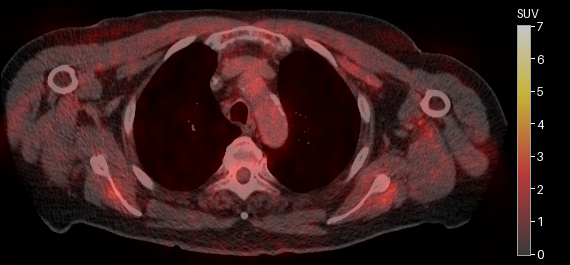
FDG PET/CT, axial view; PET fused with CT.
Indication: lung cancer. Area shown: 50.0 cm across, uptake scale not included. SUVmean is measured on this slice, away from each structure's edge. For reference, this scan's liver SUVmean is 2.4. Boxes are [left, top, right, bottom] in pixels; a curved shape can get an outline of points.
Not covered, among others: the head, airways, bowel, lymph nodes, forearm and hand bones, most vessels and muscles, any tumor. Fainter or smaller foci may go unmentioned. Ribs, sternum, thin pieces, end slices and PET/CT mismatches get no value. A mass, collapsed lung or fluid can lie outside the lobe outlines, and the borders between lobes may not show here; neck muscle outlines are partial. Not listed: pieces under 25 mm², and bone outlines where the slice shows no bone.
The slice passes through the chest.
[{"structure": "left lower lobe", "location": "[268, 158, 336, 191]", "uptake": "SUVmean about 0.4, well below the liver"}, {"structure": "left upper lobe", "location": "[266, 55, 359, 172]", "uptake": "SUVmean about 0.5, well below the liver"}, {"structure": "right upper lobe", "location": "[134, 45, 239, 189]", "uptake": "SUVmean about 0.5, well below the liver"}, {"structure": "aorta", "location": "[243, 79, 287, 146]", "uptake": "SUVmean about 1.6, below the liver"}, {"structure": "left deep back muscles", "location": "[248, 193, 282, 218]", "uptake": "SUVmean about 0.6"}, {"structure": "right deep back muscles", "location": "[200, 192, 237, 217]", "uptake": "SUVmean about 0.8"}, {"structure": "left humerus", "location": "[421, 90, 449, 116]", "uptake": "SUVmean about 0.8"}, {"structure": "right humerus", "location": "[48, 65, 77, 93]", "uptake": "SUVmean about 0.8"}, {"structure": "left scapula", "location": "outline 379,174 388,177 389,181 385,189 370,194 359,207 341,219 328,221 355,207 369,191", "uptake": "SUVmean about 1.5"}, {"structure": "right scapula", "location": "outline 99,154 105,159 115,188 130,206 140,212 139,214 131,212 108,179 93,169 91,158", "uptake": "SUVmean about 1.1"}, {"structure": "sternum", "location": "[215, 26, 284, 47]"}, {"structure": "vertebrae (parts of two levels)", "location": "[226, 136, 260, 157] and outline 231,159 257,161 257,175 274,187 277,194 254,189 243,198 230,188 221,188 211,194 206,191 209,185 229,174 and [241, 213, 247, 217]", "uptake": "SUVmean about 1.4"}, {"structure": "right ribs", "location": "[164, 36, 193, 60] and [124, 102, 134, 134] and [219, 161, 226, 170] and [134, 167, 153, 189]"}, {"structure": "left ribs", "location": "[306, 39, 336, 66] and [358, 98, 368, 121] and [346, 147, 367, 181] and [261, 161, 273, 179]"}]